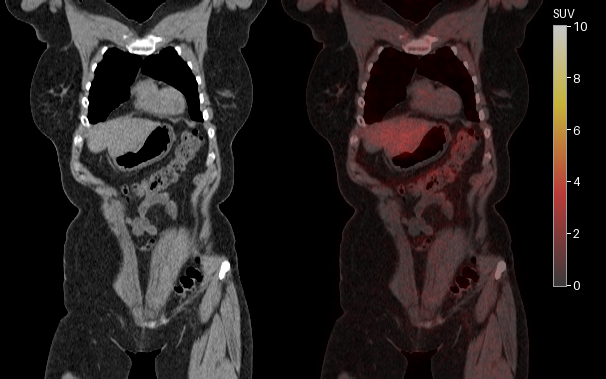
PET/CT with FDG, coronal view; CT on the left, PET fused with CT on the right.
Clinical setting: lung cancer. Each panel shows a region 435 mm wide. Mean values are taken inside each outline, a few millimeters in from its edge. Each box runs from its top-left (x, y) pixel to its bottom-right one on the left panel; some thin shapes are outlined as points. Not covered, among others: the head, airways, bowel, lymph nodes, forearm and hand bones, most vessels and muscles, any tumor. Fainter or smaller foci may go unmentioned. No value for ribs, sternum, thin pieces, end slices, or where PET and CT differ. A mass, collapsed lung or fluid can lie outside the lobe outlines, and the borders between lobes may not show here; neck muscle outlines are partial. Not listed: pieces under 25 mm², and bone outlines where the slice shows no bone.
The plane lies in the front part of the trunk.
The liver is at (87, 118) to (159, 157), SUVmean 1.9. Right middle lobe (89, 77) to (133, 121): SUVmean 0.4. Left upper lobe, (141, 49) to (201, 119), SUVmean 0.4. Right upper lobe (94, 49) to (140, 80): SUVmean 0.4. Stomach, (112, 124) to (174, 170), SUVmean 0.7. The myocardium is at (160, 86) to (184, 113). Left ventricle (164, 92) to (181, 112): SUVmean 0.9. Right ventricle (134, 79) to (166, 115): SUVmean 0.9. The left iliopsoas is at (200, 278) to (217, 320), SUVmean 0.8. Left ilium at (218, 261) to (229, 279). The sternum is at (128, 36) to (155, 53). Right ribs at (101, 47) to (107, 53) and (92, 64) to (95, 70) and (86, 83) to (89, 89) and (82, 98) to (88, 108) and (81, 116) to (88, 125) and (75, 135) to (80, 142). The left ribs are at (175, 47) to (181, 53) and (187, 62) to (191, 68) and (196, 77) to (199, 83) and (199, 94) to (203, 102) and (202, 111) to (207, 119) and (208, 128) to (213, 136) and (211, 152) to (214, 157).